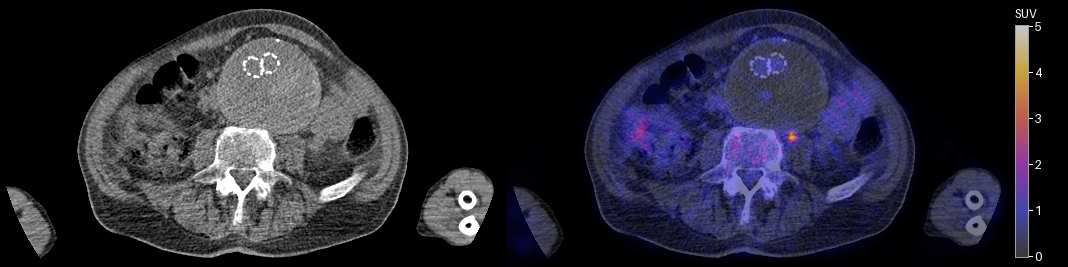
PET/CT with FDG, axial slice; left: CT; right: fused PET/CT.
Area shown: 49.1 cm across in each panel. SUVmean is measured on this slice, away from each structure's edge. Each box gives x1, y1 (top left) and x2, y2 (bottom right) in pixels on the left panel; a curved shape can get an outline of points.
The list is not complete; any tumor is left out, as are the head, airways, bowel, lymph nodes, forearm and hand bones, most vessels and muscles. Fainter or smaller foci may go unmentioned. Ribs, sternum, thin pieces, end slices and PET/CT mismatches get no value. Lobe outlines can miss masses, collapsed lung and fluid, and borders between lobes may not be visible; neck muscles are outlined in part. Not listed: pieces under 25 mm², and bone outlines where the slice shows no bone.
Lower abdomen, at the iliac crests.
| Structure | Location | Uptake |
|---|---|---|
| left deep back muscles | x1=247 y1=190 x2=306 y2=240 | SUVmean about 0.4 |
| right deep back muscles | x1=173 y1=187 x2=232 y2=235 | SUVmean about 0.5 |
| left psoas | x1=283 y1=136 x2=303 y2=169 | SUVmean about 0.4 |
| right psoas | x1=192 y1=130 x2=214 y2=165 | SUVmean about 0.6 |
| left ilium | x1=318 y1=172 x2=365 y2=202 | SUVmean about 0.7 |
| vertebrae (parts of two levels) | outline 229,127 266,130 274,146 272,168 289,179 275,181 269,188 258,183 253,186 243,198 240,222 233,222 238,195 231,185 224,183 216,189 215,180 201,181 193,177 212,165 218,139 and x1=219 y1=184 x2=231 y2=194 and x1=255 y1=186 x2=266 y2=197 | SUVmean about 1.1 |